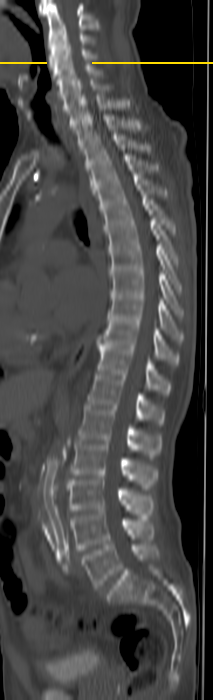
Sagittal CT along the spine; the yellow line, broken over the vertebra, marks the level of the next picture.
The line crosses the C4 vertebral body.
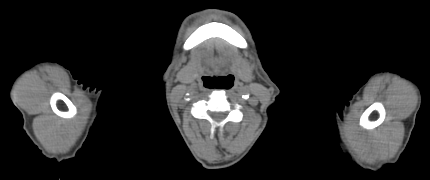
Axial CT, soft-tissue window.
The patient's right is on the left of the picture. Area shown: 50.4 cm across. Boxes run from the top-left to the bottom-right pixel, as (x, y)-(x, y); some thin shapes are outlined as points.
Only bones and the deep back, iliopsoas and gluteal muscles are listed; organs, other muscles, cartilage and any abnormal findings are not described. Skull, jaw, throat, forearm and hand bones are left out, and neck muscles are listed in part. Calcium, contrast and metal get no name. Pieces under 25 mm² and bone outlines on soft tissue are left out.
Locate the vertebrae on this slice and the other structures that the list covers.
Anatomy:
- C4: (191, 91)-(228, 121) and (220, 116)-(240, 125) and (211, 126)-(213, 135)
- Part of C5: (229, 110)-(241, 117)
- Left humerus: (360, 102)-(385, 129)
- Right humerus: (50, 93)-(75, 117)